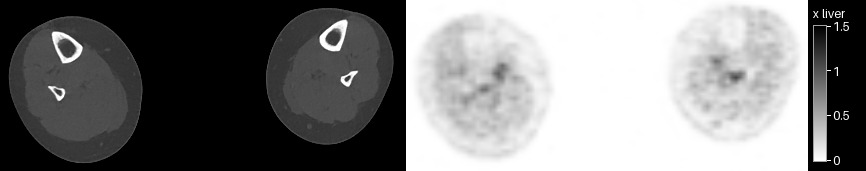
18F-FDG PET/CT, axial slice (bone window); CT on the left, PET in inverted gray scale on the right.
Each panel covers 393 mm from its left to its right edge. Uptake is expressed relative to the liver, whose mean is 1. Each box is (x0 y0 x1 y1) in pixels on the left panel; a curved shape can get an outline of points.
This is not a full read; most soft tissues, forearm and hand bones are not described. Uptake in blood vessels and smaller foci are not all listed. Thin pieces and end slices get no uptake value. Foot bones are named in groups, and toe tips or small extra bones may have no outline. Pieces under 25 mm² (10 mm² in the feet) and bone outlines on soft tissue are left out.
Lower legs.
The left fibula is at (341 71 357 87). The right fibula is at (49 85 65 100). The left tibia is at (319 19 347 51), mean uptake 0.1 times the liver's. Right tibia (50 31 82 64): mean uptake 0.2 times the liver's.